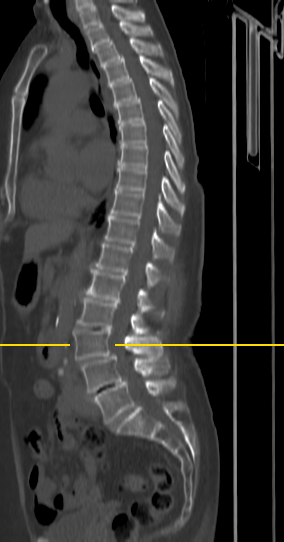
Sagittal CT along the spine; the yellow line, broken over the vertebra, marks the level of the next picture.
Level: L3.
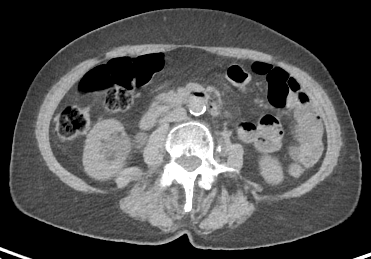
Axial CT, soft-tissue window.
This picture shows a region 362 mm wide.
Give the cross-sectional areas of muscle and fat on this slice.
Visceral fat: 114 cm², mean density -92 HU
Skeletal muscle: 107 cm², mean density 15 HU
Subcutaneous fat: 235 cm²